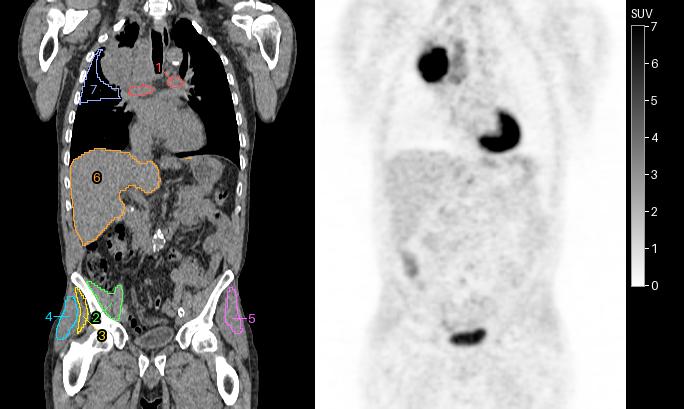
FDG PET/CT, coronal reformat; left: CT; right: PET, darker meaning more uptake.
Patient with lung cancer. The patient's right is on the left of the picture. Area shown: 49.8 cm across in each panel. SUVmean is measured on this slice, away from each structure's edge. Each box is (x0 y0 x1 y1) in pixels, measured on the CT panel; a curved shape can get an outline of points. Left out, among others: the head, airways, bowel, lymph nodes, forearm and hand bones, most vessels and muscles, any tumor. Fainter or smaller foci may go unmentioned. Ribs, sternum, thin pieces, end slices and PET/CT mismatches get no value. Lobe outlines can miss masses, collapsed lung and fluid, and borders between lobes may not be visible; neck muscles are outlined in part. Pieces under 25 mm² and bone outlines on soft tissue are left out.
The plane lies in the middle of the trunk.
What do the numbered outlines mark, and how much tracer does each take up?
1: pulmonary artery, SUVmean about 1.1
2: right iliopsoas, SUVmean about 0.8
3: right gluteus minimus, SUVmean about 1.1
4: right gluteus medius, SUVmean about 1.0
5: left gluteus medius, SUVmean about 1.3
6: liver, SUVmean about 1.4
7: right upper lobe, SUVmean about 0.3
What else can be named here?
Urinary bladder: (134 326 173 348); peak SUV 6.9 in this picture
Left lower lobe: (176 113 239 164); SUVmean about 0.3
Right lower lobe: (70 111 130 160); SUVmean about 0.4
Right middle lobe: (77 99 130 123); SUVmean about 0.5
Left upper lobe: (171 19 233 132); SUVmean about 0.4
Pancreas: (178 184 212 205) and (133 210 148 232); SUVmean about 1.2
Stomach: (189 156 222 185) and (169 163 180 168); SUVmean about 1.5
Myocardium: outline 183,111 188,111 199,120 204,131 204,140 196,149 175,151 164,143 170,141 171,143 186,146 196,142 196,128 190,121 181,117; over SUV 7, where the scale ends
Left atrium: (136 98 180 138); SUVmean about 1.4
Right atrium: (131 126 149 143); SUVmean about 0.6
Left ventricle: (168 118 195 145); SUVmean about 7.0
Aorta: (152 229 165 250) and (166 49 182 61); SUVmean about 1.0
Left iliac artery: (178 308 183 316)
Right iliac artery: (121 304 127 312)
Left external iliac or femoral vein: (175 315 182 324)
Right iliac vein: (121 311 127 322)
Inferior vena cava: (131 139 151 162); SUVmean about 0.6
Portal and splenic vein: (129 186 146 203) and (175 199 181 203)
Left gluteus minimus: (215 291 229 337); SUVmean about 1.0
Left iliopsoas: outline 219,276 212,294 207,298 202,309 193,318 186,320 181,301 182,291 188,291 191,295 195,295; SUVmean about 0.8
Left ilium and acetabulum: outline 225,270 230,270 232,279 217,296 212,318 210,319 212,325 207,329 198,329 193,334 193,337 190,338 187,346 181,348 176,339 178,330 188,321 195,319 204,309 208,298 213,294; SUVmean about 1.0
Left pubic bone: (155 355 165 376); SUVmean about 1.0
Right ilium and acetabulum: outline 72,272 78,272 81,279 85,281 97,305 104,314 122,326 127,339 121,348 115,344 113,337 110,337 102,329 96,329 92,324 93,317 86,296 71,280; SUVmean about 0.9
Right pubic bone: (138 355 146 376); SUVmean about 0.9
Left clavicle: (234 0 254 10)
Left femur: outline 200,330 210,330 212,332 217,345 217,354 222,356 235,371 237,395 233,404 225,404 219,393 215,356 211,352 197,352 192,346 192,338 195,332; SUVmean about 0.6
Right femur: (63 330 112 395); SUVmean about 0.6
Left humerus: (251 13 279 68); SUVmean about 0.4
Right humerus: (39 8 64 70); SUVmean about 0.4
Left scapula: (232 11 252 38) and (254 2 271 14); SUVmean about 0.9
Right scapula: (62 8 86 33) and (49 0 59 3); SUVmean about 1.1
Vertebrae (parts of three levels): (149 0 153 1) and (161 0 166 1) and (149 4 165 14) and (154 17 160 20); SUVmean about 1.7
Right ribs: (145 2 146 8) and (114 21 123 29) and (98 34 106 40) and (86 53 93 61) and (80 71 85 82) and (74 92 79 104) and (68 111 74 123) and (65 129 70 142) and (64 150 69 164) and (65 176 69 187) and (65 201 70 209)
Left ribs: (192 21 200 33) and (208 38 215 44) and (221 56 226 63) and (227 73 232 83) and (231 94 237 104) and (236 113 240 125) and (239 133 244 145) and (240 154 244 168) and (237 182 240 194) and (237 206 240 209)
An area of increased uptake lies in the chest, right of the midline, covering (101 41 150 83); peak over SUV 7, where the scale ends.